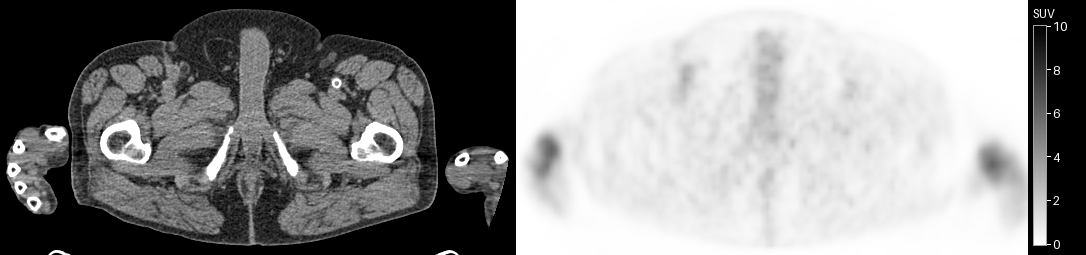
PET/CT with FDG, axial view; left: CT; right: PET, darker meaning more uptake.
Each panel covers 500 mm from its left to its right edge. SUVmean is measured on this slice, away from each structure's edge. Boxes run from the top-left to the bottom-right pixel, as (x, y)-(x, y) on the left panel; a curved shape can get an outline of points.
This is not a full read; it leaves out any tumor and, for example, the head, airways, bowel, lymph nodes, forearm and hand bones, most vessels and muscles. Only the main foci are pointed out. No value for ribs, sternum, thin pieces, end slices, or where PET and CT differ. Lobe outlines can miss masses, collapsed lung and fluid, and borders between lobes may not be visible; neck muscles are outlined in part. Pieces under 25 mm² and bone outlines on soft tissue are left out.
Pelvic level.
On this slice:
- Left gluteus maximus: (283, 172)-(416, 233); SUVmean 0.7
- Right gluteus maximus: (91, 170)-(219, 230); SUVmean 0.8
- Left inferior pubic (ischiopubic) ramus and ischium: outline (275, 130) (287, 153) (296, 163) (297, 173) (294, 176) (289, 173) (281, 159) (274, 139)
- Right inferior pubic (ischiopubic) ramus and ischium: outline (231, 126) (233, 129) (228, 135) (230, 139) (225, 150) (225, 157) (213, 179) (208, 179) (206, 169) (223, 145) (224, 137)
- Left femur: (352, 121)-(402, 162); SUVmean 0.7
- Right femur: (100, 119)-(149, 163); SUVmean 0.6
A focus of increased uptake lies in or next to an elbow, forearm or hand, at (21, 137)-(42, 175); peak SUV 6.1 in this picture. Focal uptake in or next to an elbow, forearm or hand, at (467, 150)-(490, 177): peak SUV 6.0 in this picture.